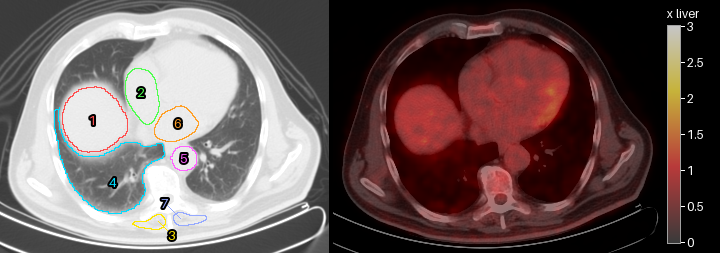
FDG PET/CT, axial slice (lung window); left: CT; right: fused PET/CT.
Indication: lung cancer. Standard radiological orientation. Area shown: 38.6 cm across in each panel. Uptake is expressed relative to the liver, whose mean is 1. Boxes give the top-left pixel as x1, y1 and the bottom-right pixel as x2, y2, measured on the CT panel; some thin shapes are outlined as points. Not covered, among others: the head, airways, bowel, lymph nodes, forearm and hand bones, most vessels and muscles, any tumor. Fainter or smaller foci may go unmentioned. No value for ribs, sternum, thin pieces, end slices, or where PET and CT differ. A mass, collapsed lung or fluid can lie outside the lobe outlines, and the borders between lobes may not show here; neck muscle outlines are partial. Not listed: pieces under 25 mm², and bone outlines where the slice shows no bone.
Level of the lung bases and upper abdomen.
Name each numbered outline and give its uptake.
1: liver, mean uptake on this slice 0.9 times the whole liver's mean
2: right atrium, about 0.7 x liver
3: right paraspinal muscles, about 0.4 x liver
4: lower lobe of the right lung, about 0.4 x liver
5: aorta, about 0.7 x liver
6: left atrium, about 0.8 x liver
7: left paraspinal muscles, about 0.3 x liver
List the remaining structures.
Lower lobe of the left lung: x1=186 y1=128 x2=259 y2=201; about 0.3 x liver
Middle lobe of the right lung: x1=54 y1=38 x2=154 y2=109; about 0.2 x liver
Upper lobe of the left lung: outline 201,34 213,37 230,47 244,60 253,74 260,105 259,133 240,127 221,132 211,131 231,114 238,97 238,69 225,47 216,46; about 0.2 x liver
Heart muscle: outline 207,55 218,55 228,61 234,71 236,83 233,95 222,114 212,123 202,126 199,122 217,107 227,90 226,71 217,62 210,62 190,86 181,87 178,82; about 0.8 x liver
Left ventricle: x1=173 y1=63 x2=227 y2=121; about 0.9 x liver
Right ventricle: x1=145 y1=41 x2=208 y2=82; about 0.7 x liver
Left scapula: x1=271 y1=145 x2=300 y2=179
Right scapula: x1=28 y1=178 x2=50 y2=194
Sternum: x1=133 y1=25 x2=164 y2=38
Vertebrae (parts of two levels): x1=140 y1=167 x2=196 y2=219 and x1=168 y1=216 x2=171 y2=228; about 0.8 x liver
Right ribs: x1=64 y1=46 x2=81 y2=64 and x1=47 y1=89 x2=53 y2=111 and x1=48 y1=127 x2=56 y2=146 and x1=54 y1=159 x2=66 y2=184 and outline 83,206 89,207 100,214 115,217 120,220 112,222 97,219 88,214
Left ribs: x1=218 y1=37 x2=239 y2=51 and x1=257 y1=79 x2=265 y2=101 and x1=260 y1=121 x2=267 y2=145 and x1=247 y1=160 x2=260 y2=189 and x1=209 y1=200 x2=235 y2=210